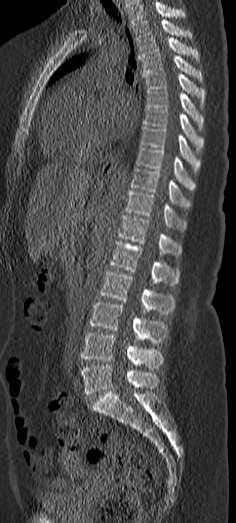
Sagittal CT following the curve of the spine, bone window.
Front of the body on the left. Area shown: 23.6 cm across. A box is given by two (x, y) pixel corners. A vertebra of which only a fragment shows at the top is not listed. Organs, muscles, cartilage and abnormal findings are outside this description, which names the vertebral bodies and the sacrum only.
The vertebral bodies shown are:
- T1: (129, 7)-(143, 20)
- T2: (134, 21)-(148, 34)
- T3: (138, 38)-(156, 53)
- T4: (142, 56)-(161, 72)
- T5: (145, 73)-(165, 88)
- T6: (146, 91)-(167, 107)
- T7: (145, 108)-(167, 126)
- T8: (142, 129)-(165, 147)
- T9: (137, 149)-(162, 167)
- T10: (132, 170)-(158, 191)
- T11: (127, 192)-(153, 213)
- T12: (122, 218)-(147, 241)
- L1: (113, 243)-(141, 270)
- L2: (101, 272)-(130, 299)
- L3: (91, 303)-(122, 329)
- L4: (83, 333)-(112, 358)
- L5: (83, 366)-(111, 391)
- Sacrum and coccyx: (91, 389)-(183, 513)